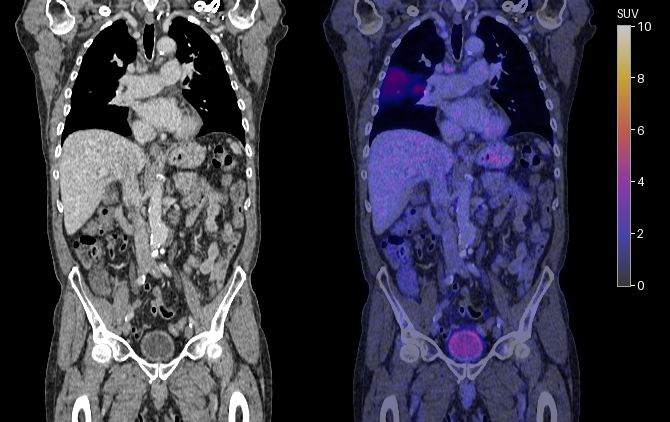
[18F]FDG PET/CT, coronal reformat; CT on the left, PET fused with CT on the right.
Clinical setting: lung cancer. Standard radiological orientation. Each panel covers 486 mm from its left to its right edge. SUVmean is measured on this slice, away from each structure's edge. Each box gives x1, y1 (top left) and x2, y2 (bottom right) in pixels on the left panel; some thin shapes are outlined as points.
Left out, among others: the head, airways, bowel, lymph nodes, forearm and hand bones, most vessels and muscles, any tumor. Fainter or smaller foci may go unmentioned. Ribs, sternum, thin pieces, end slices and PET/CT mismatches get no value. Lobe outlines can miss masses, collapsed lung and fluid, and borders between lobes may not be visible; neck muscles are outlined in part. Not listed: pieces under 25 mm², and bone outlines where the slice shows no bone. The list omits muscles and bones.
The plane lies in the middle of the trunk.
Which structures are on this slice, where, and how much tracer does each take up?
| Structure | Location | Uptake |
|---|---|---|
| bladder | x1=140 y1=330 x2=173 y2=361 | SUV up to 4.2 here |
| liver | x1=59 y1=129 x2=131 y2=233 and x1=135 y1=154 x2=144 y2=172 | mean SUV 2.1 |
| lower lobe of the left lung | x1=197 y1=120 x2=244 y2=145 | mean SUV 0.3 |
| lower lobe of the right lung | x1=62 y1=111 x2=130 y2=142 | mean SUV 0.5 |
| middle lobe of the right lung | x1=70 y1=96 x2=126 y2=117 | mean SUV 0.6 |
| upper lobe of the left lung | x1=168 y1=17 x2=240 y2=123 | mean SUV 0.4 |
| upper lobe of the right lung | x1=81 y1=21 x2=135 y2=78 and x1=109 y1=96 x2=113 y2=100 | mean SUV 0.5 |
| pancreas | x1=174 y1=173 x2=197 y2=190 | mean SUV 1.5 |
| spleen | x1=226 y1=139 x2=240 y2=155 | - |
| stomach with its contents | x1=167 y1=143 x2=204 y2=168 | mean SUV 2.5 |
| heart muscle | x1=173 y1=111 x2=199 y2=140 | mean SUV 2.2 |
| left atrium | x1=139 y1=98 x2=181 y2=130 | mean SUV 1.9 |
| right atrium | x1=134 y1=120 x2=150 y2=134 | mean SUV 2.2 |
| left ventricle | x1=176 y1=118 x2=183 y2=128 | - |
| aorta | x1=148 y1=178 x2=166 y2=250 and x1=156 y1=38 x2=174 y2=52 | mean SUV 1.7 |
| left iliac artery | x1=159 y1=263 x2=171 y2=277 | - |
| left external iliac artery | x1=188 y1=315 x2=193 y2=325 | - |
| right iliac artery | x1=137 y1=274 x2=144 y2=284 and x1=125 y1=311 x2=133 y2=320 | - |
| left common iliac vein | x1=148 y1=261 x2=161 y2=277 | - |
| left external iliac or femoral vein | x1=184 y1=324 x2=192 y2=337 | - |
| right common iliac vein | x1=137 y1=261 x2=147 y2=273 | - |
| right external iliac vein | x1=123 y1=321 x2=130 y2=335 | - |
| IVC | outline 133,126 133,130 137,135 149,135 151,132 149,126 154,133 152,140 138,144 141,155 136,159 134,167 139,193 139,213 144,221 148,238 150,253 148,260 147,258 137,258 134,225 128,215 129,208 123,202 123,188 121,187 121,178 127,166 125,162 126,152 130,144 137,143 132,130 | mean SUV 1.7 |
| portal or splenic vein | x1=98 y1=169 x2=106 y2=175 and x1=175 y1=182 x2=181 y2=188 | - |
| pulmonary artery | x1=123 y1=62 x2=180 y2=97 | mean SUV 1.7 |
Increased uptake in or close to the bladder lies at x1=144 y1=339 x2=147 y2=342; SUV up to 4.2 here.
There is a focus of increased uptake in the right lung field (SUV up to 4.3 here), at x1=105 y1=84 x2=117 y2=93. Focal uptake in the right lung field, at x1=75 y1=69 x2=98 y2=93: SUV up to 4.2 here.